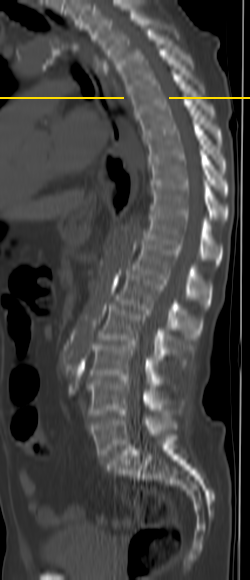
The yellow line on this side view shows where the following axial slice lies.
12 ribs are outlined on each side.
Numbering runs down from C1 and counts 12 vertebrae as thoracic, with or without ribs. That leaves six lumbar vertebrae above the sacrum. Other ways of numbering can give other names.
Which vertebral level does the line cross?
The line crosses the T7 vertebral body.
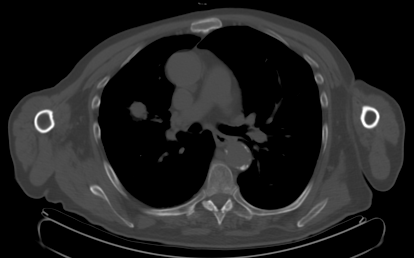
Transverse CT slice, bone window.
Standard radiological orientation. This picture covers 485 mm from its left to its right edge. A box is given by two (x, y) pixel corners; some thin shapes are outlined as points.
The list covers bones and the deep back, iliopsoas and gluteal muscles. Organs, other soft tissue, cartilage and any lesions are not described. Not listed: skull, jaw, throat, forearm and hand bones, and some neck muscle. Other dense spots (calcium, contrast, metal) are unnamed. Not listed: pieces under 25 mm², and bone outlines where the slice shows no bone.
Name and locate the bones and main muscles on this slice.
On this slice:
- T7: (206, 163)-(234, 195) and (203, 204)-(228, 223)
- Part of T8: (234, 208)-(250, 219) and (221, 199)-(232, 210) and (203, 200)-(217, 210) and (192, 212)-(197, 216)
- Left rib 3: (267, 31)-(286, 43)
- Left rib 4: (304, 54)-(317, 67)
- Left rib 5: (315, 75)-(322, 84)
- Left rib 6: (321, 93)-(327, 108)
- Left rib 7: (322, 125)-(327, 150)
- Left rib 8: outline (310, 184) (306, 196) (297, 207) (276, 214) (259, 215) (250, 212) (233, 198) (235, 189) (256, 209) (278, 210) (293, 203)
- Right rib 3: (122, 47)-(140, 65)
- Right rib 4: (97, 76)-(108, 88)
- Right rib 5: (92, 96)-(99, 109)
- Right rib 6: (93, 123)-(99, 142)
- Right rib 7: (104, 162)-(125, 196)
- Right rib 8: outline (204, 190) (206, 197) (185, 213) (156, 215) (146, 212) (185, 205)
- Sternum: (190, 17)-(221, 33)
- Left humerus: (360, 105)-(379, 128)
- Right humerus: (34, 109)-(54, 133)
- Left scapula: outline (324, 199) (326, 199) (324, 206) (304, 224) (298, 226) (297, 222) (317, 203)
- Right scapula: outline (93, 184) (98, 185) (102, 189) (105, 193) (113, 209) (121, 217) (125, 220) (130, 222) (132, 224) (132, 226) (128, 225) (111, 208) (109, 204) (102, 197) (94, 194) (91, 191) (91, 185)
- Left paraspinal muscles: (225, 213)-(254, 228)
- Right paraspinal muscles: (180, 212)-(215, 229)